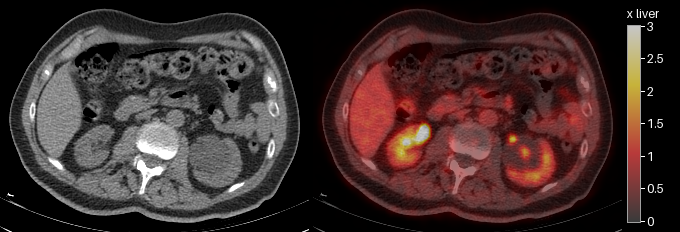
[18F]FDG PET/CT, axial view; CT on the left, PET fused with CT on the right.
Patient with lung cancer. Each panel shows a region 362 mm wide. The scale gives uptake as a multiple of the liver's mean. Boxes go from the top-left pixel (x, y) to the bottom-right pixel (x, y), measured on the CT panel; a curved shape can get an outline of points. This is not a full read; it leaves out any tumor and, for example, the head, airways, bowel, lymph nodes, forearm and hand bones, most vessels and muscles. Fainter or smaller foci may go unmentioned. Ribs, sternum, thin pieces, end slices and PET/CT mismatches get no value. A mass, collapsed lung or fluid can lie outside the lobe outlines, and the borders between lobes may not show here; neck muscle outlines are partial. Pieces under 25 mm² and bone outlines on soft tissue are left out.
The slice passes through the abdomen.
The gallbladder is at (70, 66) to (74, 71). The left kidney is at (194, 138) to (242, 187), about 1.0 x liver. Right kidney, (75, 125) to (111, 167), about 1.8 x liver. The liver is at (36, 63) to (80, 156), here 1.0 times the whole liver's mean. Pancreas, (124, 95) to (155, 111), about 0.7 x liver. Aorta (166, 109) to (184, 126): about 0.8 x liver. The IVC is at (136, 109) to (152, 119). Left paraspinal muscles, (148, 179) to (203, 208), about 0.4 x liver. Right paraspinal muscles (80, 167) to (138, 198): about 0.5 x liver. Left psoas muscle at (174, 142) to (185, 171). Right psoas muscle (116, 128) to (134, 154): about 0.5 x liver. The vertebra is at (137, 142) to (174, 157) and outline (140, 161) (149, 169) (160, 169) (158, 174) (148, 178) (142, 193) (139, 191) (143, 175) (137, 168). Right ribs: (30, 103) to (34, 118) and (49, 159) to (61, 169). Left ribs: (271, 104) to (278, 115) and (269, 141) to (273, 156) and (230, 184) to (242, 190).
On PET there is increased uptake at (85, 124) to (116, 156), in or next to the right kidney (peak above the display maximum of 3 x liver).